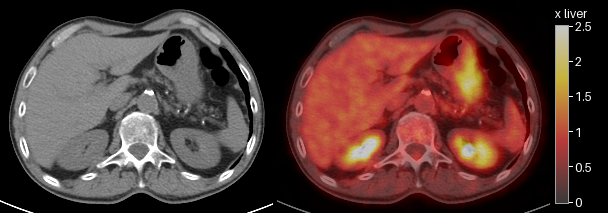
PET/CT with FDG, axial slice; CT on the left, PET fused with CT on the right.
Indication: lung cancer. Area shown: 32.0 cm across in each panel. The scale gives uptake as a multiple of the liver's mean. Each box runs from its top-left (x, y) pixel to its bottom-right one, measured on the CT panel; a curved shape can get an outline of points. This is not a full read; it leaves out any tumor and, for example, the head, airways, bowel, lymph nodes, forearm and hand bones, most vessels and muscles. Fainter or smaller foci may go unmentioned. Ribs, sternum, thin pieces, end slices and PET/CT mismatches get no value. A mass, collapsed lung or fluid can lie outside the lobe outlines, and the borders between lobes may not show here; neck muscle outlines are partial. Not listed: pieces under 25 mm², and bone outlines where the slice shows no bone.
Level of the lung bases and upper abdomen.
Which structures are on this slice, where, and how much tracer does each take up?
Left adrenal gland at (164, 101) to (177, 114). Left kidney, (170, 128) to (219, 168), mean uptake 1.6 times the liver's. The right kidney is at (58, 129) to (108, 169), mean uptake 1.9 times the liver's. Liver (26, 33) to (167, 166): here 1.0 times the whole liver's mean. Left lower lobe at outline (222, 50) (231, 56) (244, 76) (247, 92) (249, 93) (251, 122) (246, 93) (241, 86) (236, 71) (229, 65). Spleen, (213, 98) to (249, 151), mean uptake 0.9 times the liver's. Stomach (155, 34) to (204, 104): mean uptake 1.1 times the liver's; within 1 cm of its outline or inside it: peak uptake 2.2 times the liver's mean. The aorta is at (137, 93) to (156, 111), mean uptake 0.8 times the liver's. Inferior vena cava at (109, 93) to (128, 110). The portal and splenic vein is at (97, 83) to (104, 87). The left deep back muscles are at (146, 167) to (200, 193), mean uptake 0.4 times the liver's. Right deep back muscles, (77, 171) to (134, 193), mean uptake 0.5 times the liver's. The vertebra is at outline (136, 112) (143, 114) (155, 125) (155, 145) (173, 162) (162, 161) (157, 167) (147, 160) (139, 170) (131, 160) (122, 166) (115, 162) (102, 165) (122, 147) (120, 126), mean uptake 0.9 times the liver's. Right ribs: (23, 69) to (34, 87) and (19, 102) to (24, 116) and (20, 138) to (27, 156) and (81, 174) to (95, 179) and (44, 175) to (58, 185). The left ribs are at (239, 65) to (250, 80) and (250, 98) to (257, 111) and (247, 136) to (255, 152) and (219, 170) to (232, 180) and (182, 172) to (199, 179).
On PET there is increased uptake at (185, 144) to (210, 157), in or next to the left kidney (peak above 2.5 times the liver's mean, the top of the scale). Increased uptake in or close to the right kidney lies at (73, 138) to (100, 159); peak above 2.5 times the liver's mean, the top of the scale.